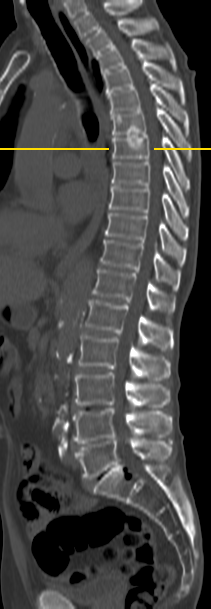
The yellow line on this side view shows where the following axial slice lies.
The slice is at T7.
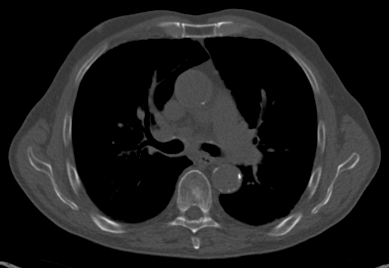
Axial CT, bone window.
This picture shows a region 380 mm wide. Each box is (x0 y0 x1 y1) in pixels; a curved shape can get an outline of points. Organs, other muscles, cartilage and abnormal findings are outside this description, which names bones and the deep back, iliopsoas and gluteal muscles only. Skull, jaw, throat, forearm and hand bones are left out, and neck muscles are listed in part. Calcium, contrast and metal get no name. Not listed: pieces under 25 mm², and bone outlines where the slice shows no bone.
Structures:
Part of T6: (192 236 198 247)
T7 vertebra: (162 170 221 232)
Left 4th rib: (292 53 318 92)
Left 5th rib: (318 122 324 152)
Left 6th rib: (309 167 320 198)
Left 7th rib: (267 213 300 235)
Right 4th rib: (75 47 106 83)
Right 5th rib: (64 116 70 144)
Right 6th rib: (67 164 80 195)
Right 7th rib: (93 215 126 232)
Sternum: (179 23 217 37)
Left scapula: outline 353,153 359,156 358,161 353,167 339,173 333,183 329,199 313,213 312,209 324,199 337,167
Right scapula: outline 29,149 36,158 50,165 57,188 78,207 77,209 62,201 49,177 32,166 28,158
Left deep back muscles: (201 230 238 247)
Right deep back muscles: (148 228 189 246)